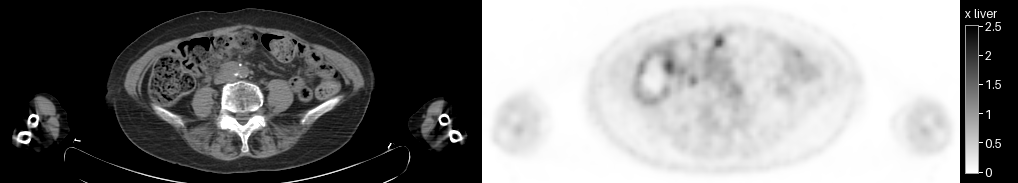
FDG PET/CT, transverse slice; left: CT; right: PET, darker meaning more uptake.
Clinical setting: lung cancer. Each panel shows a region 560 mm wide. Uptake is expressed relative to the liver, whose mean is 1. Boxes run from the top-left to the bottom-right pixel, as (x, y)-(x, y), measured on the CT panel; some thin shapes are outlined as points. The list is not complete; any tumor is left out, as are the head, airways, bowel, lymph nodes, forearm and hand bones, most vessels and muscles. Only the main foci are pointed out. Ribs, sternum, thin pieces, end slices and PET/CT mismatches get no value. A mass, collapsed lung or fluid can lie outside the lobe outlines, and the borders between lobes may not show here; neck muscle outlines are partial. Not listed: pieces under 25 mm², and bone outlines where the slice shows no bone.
Lower abdomen, at the iliac crests.
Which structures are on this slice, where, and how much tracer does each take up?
[{"structure": "left common iliac artery", "location": "(238, 66)-(248, 77)"}, {"structure": "right common iliac artery", "location": "(222, 62)-(239, 75)"}, {"structure": "left paraspinal muscles", "location": "(251, 128)-(298, 156)", "uptake": "about 0.3 x liver"}, {"structure": "right paraspinal muscles", "location": "(184, 129)-(239, 159)", "uptake": "about 0.3 x liver"}, {"structure": "left psoas muscle", "location": "(268, 80)-(291, 110)", "uptake": "about 0.3 x liver"}, {"structure": "right psoas muscle", "location": "(193, 87)-(214, 116)", "uptake": "about 0.4 x liver"}, {"structure": "left iliac bone", "location": "outline (336, 97) (339, 97) (338, 100) (329, 109) (310, 122) (303, 122) (304, 117) (310, 111)"}, {"structure": "right iliac bone", "location": "(153, 105)-(182, 124)"}, {"structure": "vertebrae (parts of two levels)", "location": "(221, 81)-(262, 111) and outline (222, 112) (241, 126) (252, 119) (257, 123) (258, 128) (253, 129) (246, 139) (246, 151) (242, 151) (243, 142) (239, 134) (228, 127) (222, 127) (228, 119) (226, 116) (219, 119) and (253, 116)-(265, 125) and (218, 117)-(227, 127)", "uptake": "about 0.6 x liver"}]